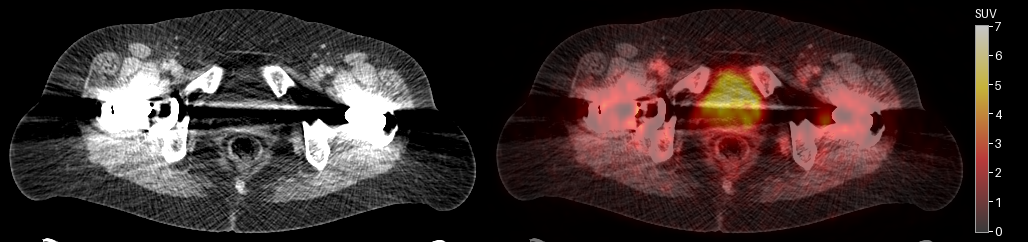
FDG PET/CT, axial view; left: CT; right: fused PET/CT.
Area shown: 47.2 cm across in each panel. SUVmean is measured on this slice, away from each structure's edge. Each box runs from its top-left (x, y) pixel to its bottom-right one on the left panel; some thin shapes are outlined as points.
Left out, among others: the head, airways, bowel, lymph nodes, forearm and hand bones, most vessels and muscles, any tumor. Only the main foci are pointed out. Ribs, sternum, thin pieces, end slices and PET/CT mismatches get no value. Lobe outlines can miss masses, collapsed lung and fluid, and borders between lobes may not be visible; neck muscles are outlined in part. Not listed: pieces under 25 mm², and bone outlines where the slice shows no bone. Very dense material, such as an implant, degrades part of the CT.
The slice passes through the pelvis.
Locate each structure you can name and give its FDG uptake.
[{"structure": "urinary bladder", "location": "(236, 69) to (253, 79)"}, {"structure": "left iliac or femoral artery", "location": "(327, 67) to (332, 72)"}, {"structure": "right iliac or femoral artery", "location": "(162, 61) to (173, 69)"}, {"structure": "left iliac or femoral vein", "location": "(311, 68) to (323, 80)"}, {"structure": "right iliac or femoral vein", "location": "(171, 64) to (183, 75)"}, {"structure": "left gluteus maximus", "location": "(267, 162) to (378, 201)", "uptake": "SUVmean 0.9"}, {"structure": "right gluteus maximus", "location": "(93, 145) to (206, 197)", "uptake": "SUVmean 0.9"}, {"structure": "right iliopsoas", "location": "(142, 65) to (155, 72)"}, {"structure": "left hip bone", "location": "(304, 122) to (332, 169) and (261, 65) to (292, 97)", "uptake": "SUVmean 1.5"}, {"structure": "right hip bone", "location": "(147, 99) to (187, 163) and (184, 67) to (223, 93) and (148, 79) to (167, 92)", "uptake": "SUVmean 1.7"}, {"structure": "coccyx or lowest sacrum", "location": "(236, 184) to (243, 192)"}, {"structure": "left femur", "location": "(344, 99) to (395, 147)", "uptake": "SUVmean 1.5"}, {"structure": "right femur", "location": "(99, 91) to (166, 132)", "uptake": "SUVmean 1.4"}]
There is increased uptake at (252, 86) to (267, 102) and (231, 93) to (243, 103) (highest among them: peak SUV 6.2 in this picture).